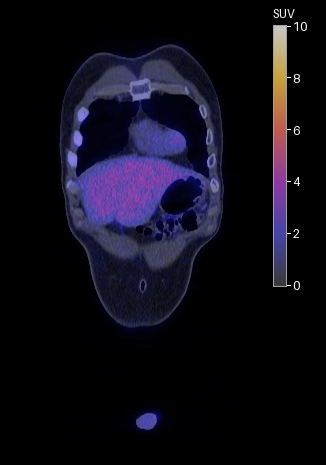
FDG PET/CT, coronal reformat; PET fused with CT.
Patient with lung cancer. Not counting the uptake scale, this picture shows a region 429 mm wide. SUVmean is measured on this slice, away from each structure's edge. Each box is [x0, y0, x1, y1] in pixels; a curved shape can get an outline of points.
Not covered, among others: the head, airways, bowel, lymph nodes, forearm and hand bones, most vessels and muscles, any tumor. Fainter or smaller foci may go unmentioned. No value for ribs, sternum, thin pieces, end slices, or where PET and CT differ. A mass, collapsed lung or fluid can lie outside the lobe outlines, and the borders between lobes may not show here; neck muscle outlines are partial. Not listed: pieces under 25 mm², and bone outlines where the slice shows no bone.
The plane lies in the front part of the trunk.
| Structure | Location | Uptake |
|---|---|---|
| liver | [78, 156, 189, 228] | SUVmean 2.9 |
| left lower lobe | [192, 146, 203, 155] and [200, 169, 207, 173] | - |
| right lower lobe | [77, 169, 82, 173] | - |
| right middle lobe | [77, 111, 135, 168] | SUVmean 0.4, well below the liver |
| left upper lobe | [142, 96, 206, 170] | SUVmean 0.3, well below the liver |
| right upper lobe | [87, 101, 136, 119] | - |
| stomach | [158, 172, 205, 215] | SUVmean 0.8, well below the liver |
| myocardium | [167, 129, 186, 153] | - |
| right ventricle | [132, 120, 171, 155] | SUVmean 1.6, below the liver |
| sternum | [129, 79, 150, 98] | - |
| right ribs | [78, 109, 86, 121] and [74, 131, 81, 145] and [68, 152, 76, 164] | - |
| left ribs | [185, 88, 187, 93] and [200, 105, 205, 117] and [206, 129, 211, 143] and [207, 154, 214, 166] and [211, 178, 217, 190] | - |